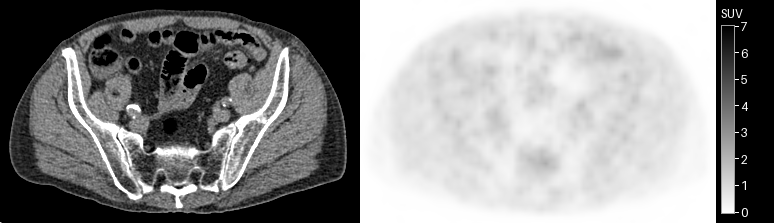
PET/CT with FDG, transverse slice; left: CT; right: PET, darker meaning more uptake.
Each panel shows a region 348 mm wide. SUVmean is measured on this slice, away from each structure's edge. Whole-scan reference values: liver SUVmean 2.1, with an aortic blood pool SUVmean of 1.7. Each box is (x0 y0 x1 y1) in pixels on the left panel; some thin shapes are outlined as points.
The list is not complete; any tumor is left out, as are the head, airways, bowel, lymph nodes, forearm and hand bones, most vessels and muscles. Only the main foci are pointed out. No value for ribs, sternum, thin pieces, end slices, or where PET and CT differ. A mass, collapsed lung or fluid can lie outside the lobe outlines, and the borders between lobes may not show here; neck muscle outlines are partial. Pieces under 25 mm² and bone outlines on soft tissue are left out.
Pelvic level.
| Structure | Location | Uptake |
|---|---|---|
| left iliac artery | (221 97 230 105) | - |
| right iliac artery | (127 104 140 117) | - |
| left iliac vein | (215 109 230 121) | - |
| right iliac vein | (130 117 140 126) | - |
| left deep back muscles | (187 194 210 206) | - |
| right deep back muscles | (147 190 172 206) | SUVmean about 0.7 |
| left gluteus maximus | outline 310,146 317,152 317,162 307,173 244,199 231,199 234,190 254,174 | SUVmean about 0.7 |
| right gluteus maximus | outline 36,144 50,147 95,170 117,189 118,197 104,196 89,186 48,173 34,157 | SUVmean about 0.7 |
| left gluteus medius | outline 308,70 320,86 323,101 320,128 314,136 294,148 260,165 253,165 251,161 262,144 301,108 | SUVmean about 0.8 |
| right gluteus medius | outline 44,75 50,77 50,99 56,112 68,127 95,147 98,162 88,162 34,134 31,104 34,89 | SUVmean about 0.8 |
| left gluteus minimus | outline 293,60 301,61 307,69 300,102 287,119 270,128 290,94 290,63 | SUVmean about 0.8 |
| right gluteus minimus | outline 59,64 63,64 67,103 84,132 74,128 57,108 51,80 | SUVmean about 0.8 |
| left iliopsoas | (228 49 280 112) | SUVmean about 1.0 |
| right iliopsoas | (81 67 129 120) | SUVmean about 1.0 |
| left ilium | outline 285,47 289,66 286,102 264,130 237,182 224,189 222,181 234,137 234,124 244,115 260,109 267,99 | SUVmean about 1.1 |
| right ilium | outline 68,47 75,53 84,102 99,120 118,127 117,139 130,172 127,186 135,199 114,183 96,141 71,109 67,60 62,54 | SUVmean about 1.0 |
| sacrum | (119 126 233 205) | SUVmean about 0.8 |